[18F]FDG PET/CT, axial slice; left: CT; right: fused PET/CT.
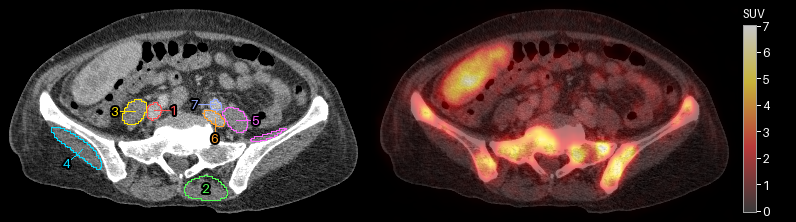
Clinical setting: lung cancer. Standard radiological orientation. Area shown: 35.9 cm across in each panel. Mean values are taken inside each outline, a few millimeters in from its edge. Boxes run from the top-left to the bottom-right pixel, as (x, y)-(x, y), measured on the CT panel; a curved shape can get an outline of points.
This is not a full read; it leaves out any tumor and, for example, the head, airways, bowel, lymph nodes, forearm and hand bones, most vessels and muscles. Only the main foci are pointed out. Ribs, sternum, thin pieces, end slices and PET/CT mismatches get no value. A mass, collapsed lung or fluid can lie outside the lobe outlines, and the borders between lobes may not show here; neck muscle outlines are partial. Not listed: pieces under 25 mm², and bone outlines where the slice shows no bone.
The slice passes through the pelvis.
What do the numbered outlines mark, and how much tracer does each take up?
1: right iliac vein
2: left paraspinal muscles, mean SUV 0.6
3: right psoas muscle, mean SUV 0.9
4: right gluteus medius, mean SUV 0.7
5: left psoas and iliacus, mean SUV 1.0
6: left iliac vein
7: left iliac artery
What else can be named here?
Liver: (71, 41)-(141, 104); mean SUV 3.2
Right iliac artery: (158, 94)-(167, 104)
Right paraspinal muscles: (125, 168)-(173, 198); mean SUV 0.6
Left gluteus medius: outline (316, 124) (320, 125) (321, 132) (314, 143) (270, 174) (257, 180) (253, 178) (254, 170) (271, 151); mean SUV 0.6
Left iliac bone: outline (317, 96) (327, 103) (325, 120) (266, 152) (251, 170) (245, 189) (235, 194) (229, 181) (246, 149) (251, 144) (279, 136) (299, 123); mean SUV 3.9
Right iliac bone: outline (43, 92) (68, 120) (112, 141) (124, 164) (124, 177) (111, 180) (102, 158) (87, 140) (58, 123) (43, 119) (39, 102); mean SUV 3.0
Sacrum: (119, 126)-(245, 177); mean SUV 3.8
Further areas of uptake in the abdomen or pelvis: (86, 71)-(111, 87); SUV up to 6.7 here.